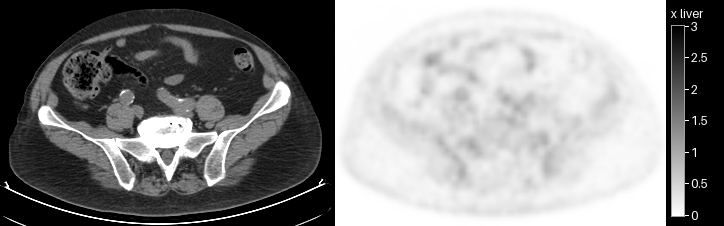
PET/CT with FDG, axial slice; CT on the left, PET in inverted gray scale on the right.
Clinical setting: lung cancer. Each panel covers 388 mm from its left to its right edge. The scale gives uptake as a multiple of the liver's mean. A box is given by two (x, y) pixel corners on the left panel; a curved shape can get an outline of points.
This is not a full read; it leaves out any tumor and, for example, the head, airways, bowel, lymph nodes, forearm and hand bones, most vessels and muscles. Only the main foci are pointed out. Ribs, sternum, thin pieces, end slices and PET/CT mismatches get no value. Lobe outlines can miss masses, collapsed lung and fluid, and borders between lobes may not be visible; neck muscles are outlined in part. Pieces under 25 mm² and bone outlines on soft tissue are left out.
Pelvis.
Left iliac artery at (158, 88)-(194, 109). Right iliac artery at (120, 90)-(133, 104). The left iliac vein is at (173, 106)-(192, 117). Right iliac vein: (132, 106)-(142, 117). The left deep back muscles are at (174, 166)-(201, 192), mean uptake 0.4 times the liver's. Right deep back muscles, (136, 167)-(164, 194), mean uptake 0.3 times the liver's. The left gluteus maximus is at (228, 160)-(252, 180). The right gluteus maximus is at (88, 169)-(113, 186). Left gluteus medius outline (282, 107) (287, 108) (287, 115) (278, 130) (246, 156) (231, 163) (228, 155) (236, 138): mean uptake 0.4 times the liver's. Right gluteus medius outline (44, 127) (68, 132) (92, 145) (105, 155) (110, 168) (105, 170) (58, 146) (45, 135): mean uptake 0.3 times the liver's. The left iliopsoas is at outline (268, 92) (269, 97) (264, 105) (246, 121) (225, 129) (215, 123) (206, 122) (195, 109) (200, 98) (213, 97) (222, 107) (222, 121) (246, 113), mean uptake 0.4 times the liver's. Right iliopsoas (70, 104)-(132, 137): mean uptake 0.5 times the liver's. Left ilium outline (279, 82) (289, 91) (286, 103) (257, 117) (230, 140) (224, 156) (224, 175) (209, 185) (204, 173) (205, 162) (219, 135) (246, 124) (267, 103): mean uptake 0.6 times the liver's. The right ilium is at outline (43, 106) (49, 107) (67, 125) (93, 138) (113, 139) (133, 174) (131, 188) (126, 189) (120, 184) (107, 154) (98, 144) (73, 130) (43, 123) (39, 118) (39, 111), mean uptake 0.6 times the liver's. Sacrum, (116, 125)-(216, 178), mean uptake 0.6 times the liver's. Vertebra at (146, 118)-(177, 128).